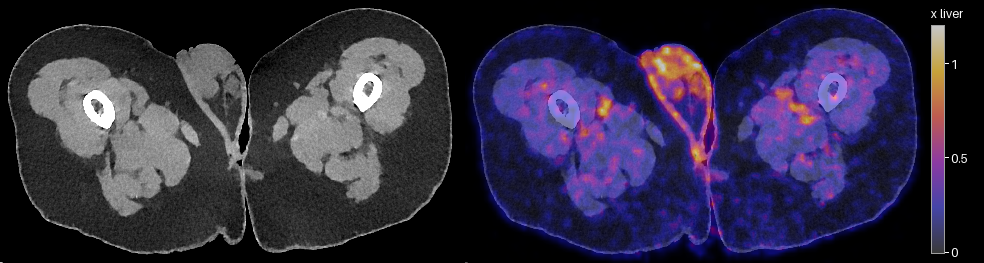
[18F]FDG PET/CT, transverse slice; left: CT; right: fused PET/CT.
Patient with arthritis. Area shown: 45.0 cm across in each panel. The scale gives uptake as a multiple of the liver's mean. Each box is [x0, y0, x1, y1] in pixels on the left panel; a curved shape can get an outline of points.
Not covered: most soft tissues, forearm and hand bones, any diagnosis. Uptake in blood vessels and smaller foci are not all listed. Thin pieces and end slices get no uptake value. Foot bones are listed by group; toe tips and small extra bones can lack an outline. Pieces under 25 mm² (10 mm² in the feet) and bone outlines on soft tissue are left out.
Thigh level.
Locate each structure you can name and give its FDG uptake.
[{"structure": "left femur", "location": "[353, 70, 382, 109]", "uptake": "about 0.3 x liver"}, {"structure": "right femur", "location": "[82, 89, 114, 128]", "uptake": "about 0.2 x liver"}]